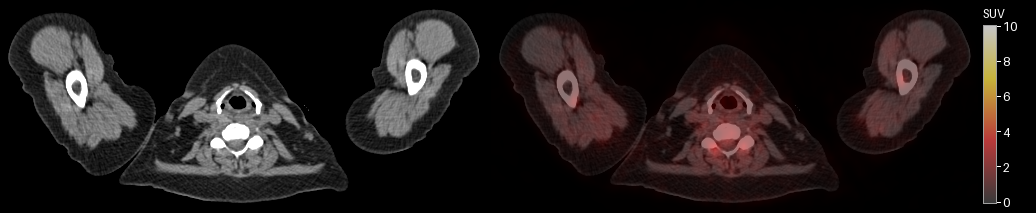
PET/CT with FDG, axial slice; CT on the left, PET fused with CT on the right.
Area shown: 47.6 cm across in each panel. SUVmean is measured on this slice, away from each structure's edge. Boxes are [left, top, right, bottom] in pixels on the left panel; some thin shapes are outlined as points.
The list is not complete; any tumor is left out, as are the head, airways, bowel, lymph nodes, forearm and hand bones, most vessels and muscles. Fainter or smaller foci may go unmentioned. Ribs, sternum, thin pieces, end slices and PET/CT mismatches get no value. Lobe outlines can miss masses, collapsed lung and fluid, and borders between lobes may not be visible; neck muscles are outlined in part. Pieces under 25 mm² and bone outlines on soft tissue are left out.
Level of the middle cervical spine.
The left deep back muscles (part) are at [246, 154, 260, 168]. Left humerus, [406, 59, 426, 95], SUVmean about 1.1. Right humerus, [66, 70, 87, 107], SUVmean about 0.8. Cervical vertebrae (parts of two levels) at [225, 123, 247, 138] and [241, 129, 248, 138] and [234, 136, 262, 155] and [211, 139, 224, 145].
There is a focus of increased uptake in the middle of the neck, right of the midline, next to the spine (peak SUV 3.3 in this picture), at [220, 145, 227, 153]. At the edge of a vertebra, degenerative change or muscle can take up FDG; infection, inflammation or a tumor can look the same.